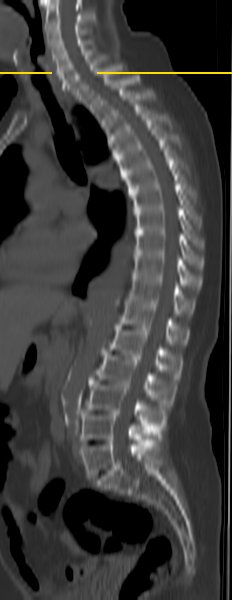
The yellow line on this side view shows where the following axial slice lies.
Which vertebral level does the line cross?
The slice is at C6.
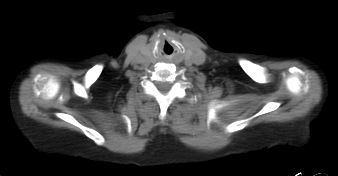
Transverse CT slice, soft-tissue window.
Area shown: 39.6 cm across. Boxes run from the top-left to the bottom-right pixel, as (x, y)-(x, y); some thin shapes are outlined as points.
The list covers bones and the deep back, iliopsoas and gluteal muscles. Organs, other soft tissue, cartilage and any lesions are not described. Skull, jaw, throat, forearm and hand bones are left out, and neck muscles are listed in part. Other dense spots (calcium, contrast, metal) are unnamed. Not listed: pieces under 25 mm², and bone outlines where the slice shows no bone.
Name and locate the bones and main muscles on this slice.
Anatomy:
Part of C5: (156, 63)-(169, 67)
C6: (143, 65)-(184, 80)
Part of C7: outline (144, 79) (163, 96) (175, 84) (188, 82) (191, 85) (184, 89) (183, 96) (172, 99) (161, 118) (158, 101) (153, 95) (146, 93) (141, 84)
Left clavicle: (241, 61)-(270, 82)
Right clavicle: (80, 66)-(100, 88)
Left humerus: (290, 80)-(307, 95)
Right humerus: (36, 77)-(58, 100)
Left scapula: outline (276, 101) (280, 102) (276, 108) (254, 117) (239, 129) (228, 130) (228, 127) (234, 122) (250, 116) (266, 104) and (283, 68)-(303, 97) and (208, 102)-(226, 119)
Right scapula: outline (58, 112) (72, 116) (94, 130) (102, 140) (97, 141) (76, 125) (57, 116) (56, 113) and (73, 81)-(86, 96)
Left paraspinal muscles: (169, 102)-(190, 126)
Right paraspinal muscles: (138, 98)-(157, 122)